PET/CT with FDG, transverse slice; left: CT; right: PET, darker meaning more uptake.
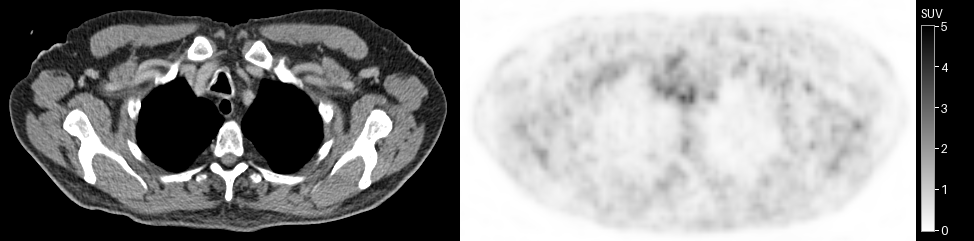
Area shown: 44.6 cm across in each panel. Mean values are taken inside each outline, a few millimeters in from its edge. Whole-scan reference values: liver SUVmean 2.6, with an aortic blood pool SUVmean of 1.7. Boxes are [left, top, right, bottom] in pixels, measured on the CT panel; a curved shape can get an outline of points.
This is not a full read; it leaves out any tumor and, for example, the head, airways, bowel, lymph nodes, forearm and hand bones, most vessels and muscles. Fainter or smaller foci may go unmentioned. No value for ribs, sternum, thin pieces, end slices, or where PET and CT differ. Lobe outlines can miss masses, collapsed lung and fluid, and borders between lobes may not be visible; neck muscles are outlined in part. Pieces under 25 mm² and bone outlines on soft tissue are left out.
The slice passes through the chest.
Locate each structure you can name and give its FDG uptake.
Left upper lobe [242, 80, 321, 172]: SUVmean 0.3, well below the liver. The right upper lobe is at [138, 80, 221, 170], SUVmean 0.3, well below the liver. Left deep back muscles, [235, 176, 264, 198], SUVmean 0.7. Right deep back muscles, [192, 174, 224, 198], SUVmean 1.0. Left clavicle, [246, 42, 274, 68], SUVmean 0.8. The right clavicle is at [185, 37, 212, 59], SUVmean 0.6. The left scapula is at outline 376,109 388,116 391,129 374,142 376,164 369,184 362,188 359,183 365,163 360,156 350,158 336,168 336,165 362,130 369,113, SUVmean 1.0. Right scapula, outline 75,109 85,113 101,140 124,159 146,187 118,161 101,152 95,153 91,159 94,181 85,179 78,159 81,142 63,126 67,115, SUVmean 1.0. Vertebrae (parts of two levels), [214, 124, 242, 157] and [211, 164, 219, 169] and [236, 164, 245, 169] and outline 211,167 214,170 222,171 232,171 234,168 239,170 247,167 233,177 228,200 225,198 225,179 219,173 214,172 and [196, 174, 204, 180] and [251, 174, 259, 181], SUVmean 1.2. Right ribs: [156, 68, 175, 84] and [128, 102, 140, 118] and [128, 140, 141, 159] and [162, 170, 197, 181]. The left ribs are at [276, 65, 302, 85] and [319, 105, 331, 121] and [318, 140, 331, 161] and [262, 170, 301, 182].